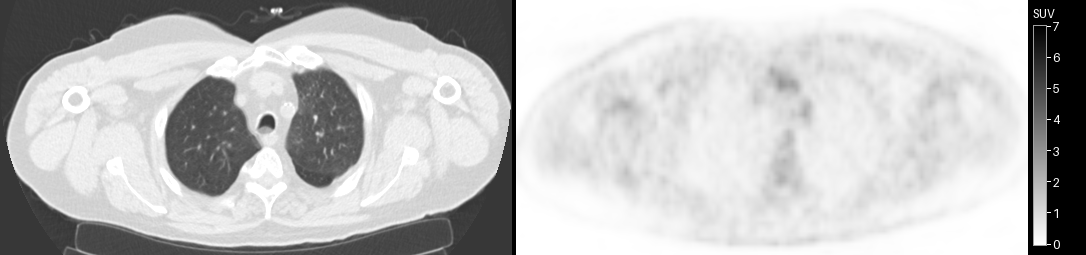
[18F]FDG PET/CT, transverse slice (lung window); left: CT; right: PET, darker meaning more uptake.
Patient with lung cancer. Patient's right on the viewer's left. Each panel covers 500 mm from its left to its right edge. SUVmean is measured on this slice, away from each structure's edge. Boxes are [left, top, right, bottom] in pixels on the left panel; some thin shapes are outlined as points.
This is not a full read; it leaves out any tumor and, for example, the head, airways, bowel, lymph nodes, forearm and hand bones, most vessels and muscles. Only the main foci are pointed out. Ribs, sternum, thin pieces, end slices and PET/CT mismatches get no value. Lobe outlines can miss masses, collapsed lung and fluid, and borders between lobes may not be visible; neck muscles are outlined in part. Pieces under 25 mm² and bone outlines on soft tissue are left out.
The slice passes through the chest.
[{"structure": "lower lobe of the left lung", "location": "[295, 168, 344, 187]"}, {"structure": "upper lobe of the left lung", "location": "[286, 68, 364, 171]", "uptake": "mean SUV 0.5"}, {"structure": "upper lobe of the right lung", "location": "[164, 75, 260, 196]", "uptake": "mean SUV 0.5"}, {"structure": "left paraspinal muscles", "location": "[275, 194, 305, 216]", "uptake": "mean SUV 0.7"}, {"structure": "right paraspinal muscles", "location": "[232, 197, 263, 219]", "uptake": "mean SUV 0.8"}, {"structure": "left humerus", "location": "[433, 76, 460, 103]", "uptake": "mean SUV 0.7"}, {"structure": "right humerus", "location": "[62, 86, 89, 112]", "uptake": "mean SUV 0.8"}, {"structure": "left scapula", "location": "outline 406,147 416,150 416,161 413,164 404,165 396,179 379,197 370,203 363,204 365,199 378,194 396,176"}, {"structure": "right scapula", "location": "outline 116,157 121,160 123,171 131,187 152,205 163,207 165,210 163,212 154,210 131,190 120,175 112,174 108,170 108,161", "uptake": "mean SUV 0.9"}, {"structure": "sternum", "location": "[234, 46, 290, 74]"}, {"structure": "vertebrae (parts of two levels)", "location": "[260, 149, 274, 158] and [251, 152, 282, 176] and [254, 159, 282, 178] and outline 251,185 260,186 268,191 272,188 285,188 277,194 271,203 268,211 270,216 266,216 268,209 263,199 249,190", "uptake": "mean SUV 1.0"}, {"structure": "right ribs", "location": "[208, 59, 223, 76] and [155, 109, 166, 136] and [161, 169, 180, 195] and [227, 199, 232, 204]"}, {"structure": "left ribs", "location": "[297, 46, 322, 67] and [358, 86, 371, 121] and [334, 168, 362, 196]"}]